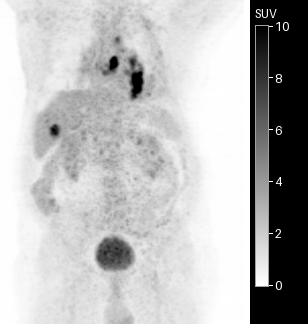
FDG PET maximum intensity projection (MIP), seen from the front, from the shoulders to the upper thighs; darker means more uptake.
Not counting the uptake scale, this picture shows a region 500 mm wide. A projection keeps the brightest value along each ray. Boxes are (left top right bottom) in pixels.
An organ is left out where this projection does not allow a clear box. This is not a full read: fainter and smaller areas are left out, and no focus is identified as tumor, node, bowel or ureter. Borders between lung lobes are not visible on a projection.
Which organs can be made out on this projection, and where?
| Structure | Location | Uptake |
|---|---|---|
| liver | (33 89 134 176) | projected value about SUV 3.0 |
| spleen | (135 103 180 140) | projected value about SUV 2.0 |
| left kidney | (129 125 167 181) | peak SUV 5.4 in this picture |
| right kidney | (59 134 89 182) | peak SUV 4.8 in this picture |
| urinary bladder | (94 235 135 273) | peak SUV 8.8 in this picture |
An area of increased uptake lies in the chest, left of the midline, covering (95 49 120 77); peak above SUV 10, the top of the scale. Increased uptake in the chest, left of the midline covers (121 52 145 101) (peak above SUV 10, the top of the scale). A focus of increased uptake lies over the liver, at (47 123 61 139); peak above SUV 10, the top of the scale. Focal uptake over the aorta, at (112 35 120 45): peak SUV 7.0 in this picture. There is a focus of increased uptake in the chest, right of the midline (peak SUV 4.1 in this picture), at (79 62 94 76). There is a focus of increased uptake in the chest, left of the midline (peak SUV 3.9 in this picture), at (149 73 155 83).